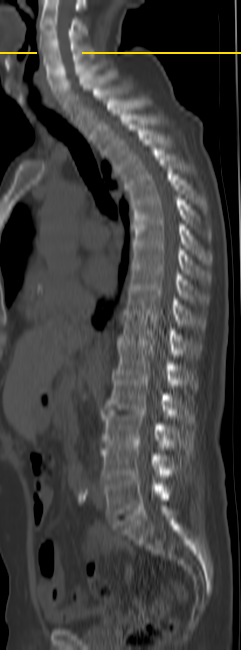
The yellow line on this side view shows where the following axial slice lies.
The line crosses the C4 vertebral body.
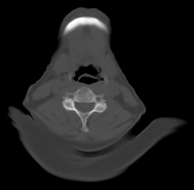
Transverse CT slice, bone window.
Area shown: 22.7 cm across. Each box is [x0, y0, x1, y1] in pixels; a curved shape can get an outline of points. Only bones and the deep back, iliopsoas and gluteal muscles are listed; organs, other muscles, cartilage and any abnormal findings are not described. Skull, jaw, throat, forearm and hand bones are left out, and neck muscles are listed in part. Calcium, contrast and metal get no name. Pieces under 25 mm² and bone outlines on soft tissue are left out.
[{"structure": "C4 vertebra", "location": "outline 82,87 88,88 97,96 102,94 105,104 103,111 93,111 88,115 86,131 81,129 83,124 78,114 63,105 67,92 73,93"}]